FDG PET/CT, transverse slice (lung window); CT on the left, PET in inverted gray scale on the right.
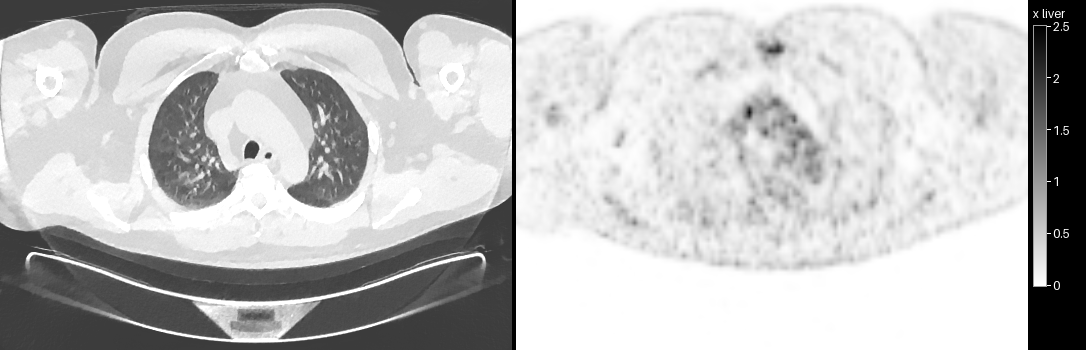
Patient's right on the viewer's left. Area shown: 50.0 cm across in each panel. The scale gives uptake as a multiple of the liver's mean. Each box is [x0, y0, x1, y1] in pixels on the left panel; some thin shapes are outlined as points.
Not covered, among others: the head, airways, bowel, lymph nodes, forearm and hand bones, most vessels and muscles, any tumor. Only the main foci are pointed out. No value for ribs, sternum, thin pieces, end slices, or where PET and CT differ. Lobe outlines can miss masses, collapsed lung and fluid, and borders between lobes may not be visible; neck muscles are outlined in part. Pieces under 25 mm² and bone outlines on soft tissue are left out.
The slice passes through the chest.
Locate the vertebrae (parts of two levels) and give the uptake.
At [245, 164, 268, 171] and [227, 175, 292, 219]; about 0.6 x liver.
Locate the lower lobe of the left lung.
At [288, 187, 335, 208].
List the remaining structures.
Left paraspinal muscles: [263, 213, 300, 238]; about 0.3 x liver
Right ribs: [166, 53, 211, 92] and [140, 153, 151, 186] and outline 237,184 241,187 241,197 224,212 199,225 175,223 169,215 199,212 216,206 234,191
Upper lobe of the right lung: [147, 69, 237, 206]; about 0.3 x liver
Right paraspinal muscles: [214, 213, 254, 242]; about 0.3 x liver
Lower lobe of the right lung: [184, 200, 220, 209]
Sternum: [241, 47, 267, 69]
Left ribs: [321, 67, 330, 74] and [368, 122, 377, 152] and outline 278,184 295,201 317,210 344,206 361,193 364,193 364,198 350,214 326,223 300,214 279,199 276,195
Right scapula: outline 89,191 105,200 114,216 126,223 128,229 120,228 106,219 90,203 87,197; about 0.6 x liver
Right humerus: [35, 66, 62, 96]; about 0.2 x liver
Left humerus: [439, 62, 464, 91]; about 0.3 x liver
Left scapula: outline 414,187 420,189 420,199 413,205 398,211 386,222 375,226 375,223 386,217
Aorta: [235, 91, 307, 183]; about 0.9 x liver
Upper lobe of the left lung: [281, 66, 369, 202]; about 0.2 x liver